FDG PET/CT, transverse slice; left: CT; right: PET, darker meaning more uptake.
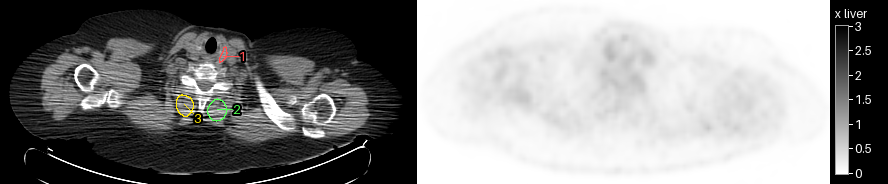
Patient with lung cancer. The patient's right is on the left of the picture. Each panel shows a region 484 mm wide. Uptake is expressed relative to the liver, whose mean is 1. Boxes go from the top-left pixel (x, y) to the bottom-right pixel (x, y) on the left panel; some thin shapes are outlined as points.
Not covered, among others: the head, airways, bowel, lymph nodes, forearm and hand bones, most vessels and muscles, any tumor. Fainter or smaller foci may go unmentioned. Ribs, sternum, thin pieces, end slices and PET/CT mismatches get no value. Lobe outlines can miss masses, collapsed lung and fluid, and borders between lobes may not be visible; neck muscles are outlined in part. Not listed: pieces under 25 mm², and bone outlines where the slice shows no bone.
The slice passes through the lower neck.
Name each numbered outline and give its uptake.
1: left thyroid lobe
2: left deep back muscles (part), mean uptake 0.3 times the liver's
3: right deep back muscles (part), mean uptake 0.4 times the liver's
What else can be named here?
Left clavicle: (263, 93) to (293, 128)
Right clavicle: (107, 91) to (118, 104)
Left humerus: (303, 94) to (334, 126); mean uptake 0.4 times the liver's
Right humerus: (74, 64) to (97, 93); mean uptake 0.5 times the liver's
Left scapula: (304, 126) to (323, 136)
Right scapula: (82, 89) to (107, 107)
Cervical vertebrae (parts of two levels): (187, 63) to (222, 79) and outline (182, 76) (191, 78) (203, 92) (209, 91) (217, 83) (230, 85) (227, 89) (216, 89) (201, 108) (198, 94) (182, 82); mean uptake 0.6 times the liver's